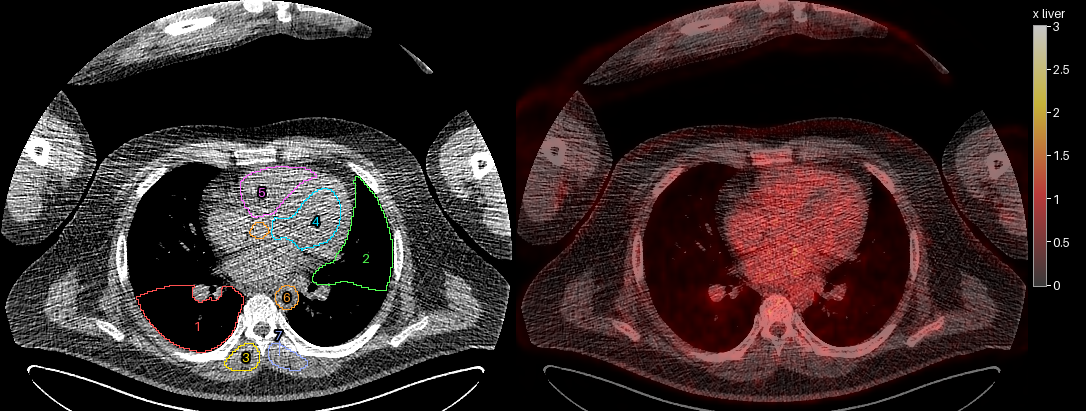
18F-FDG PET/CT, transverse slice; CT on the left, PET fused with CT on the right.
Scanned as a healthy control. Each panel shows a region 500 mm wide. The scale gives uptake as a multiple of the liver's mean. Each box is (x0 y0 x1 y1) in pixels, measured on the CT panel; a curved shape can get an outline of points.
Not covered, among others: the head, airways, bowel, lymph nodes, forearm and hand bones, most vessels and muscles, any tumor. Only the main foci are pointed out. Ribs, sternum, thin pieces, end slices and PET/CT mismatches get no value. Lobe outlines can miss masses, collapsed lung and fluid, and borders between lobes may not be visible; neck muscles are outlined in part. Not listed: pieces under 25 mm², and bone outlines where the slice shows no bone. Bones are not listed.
Thoracic level.
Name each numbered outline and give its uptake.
1: right lower lobe, mean uptake 0.4 times the liver's
2: left upper lobe, mean uptake 0.2 times the liver's
3: right deep back muscles, mean uptake 0.3 times the liver's
4: left ventricle, mean uptake 0.8 times the liver's
5: right ventricle, mean uptake 0.8 times the liver's
6: aorta, mean uptake 0.8 times the liver's
7: left deep back muscles, mean uptake 0.3 times the liver's
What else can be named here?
Left lower lobe: (288 282 384 345); mean uptake 0.4 times the liver's
Right middle lobe: (127 164 221 295); mean uptake 0.2 times the liver's
Myocardium: outline 317,177 334,178 344,186 350,198 351,219 344,240 333,253 319,259 308,259 303,249 327,243 340,225 341,204 335,192 327,187 317,188 291,216 274,214 300,184; mean uptake 0.6 times the liver's
Left atrium: (229 238 299 285); mean uptake 1.0 times the liver's
Right atrium: (208 203 250 250); mean uptake 0.8 times the liver's